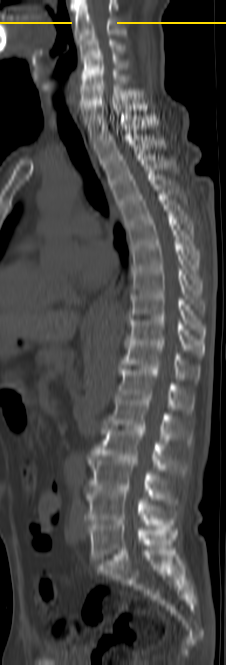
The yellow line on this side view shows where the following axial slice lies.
The line runs through the body of C2.
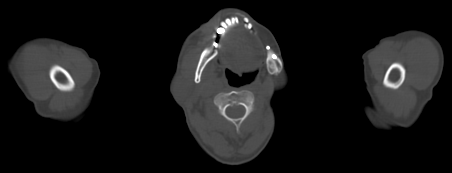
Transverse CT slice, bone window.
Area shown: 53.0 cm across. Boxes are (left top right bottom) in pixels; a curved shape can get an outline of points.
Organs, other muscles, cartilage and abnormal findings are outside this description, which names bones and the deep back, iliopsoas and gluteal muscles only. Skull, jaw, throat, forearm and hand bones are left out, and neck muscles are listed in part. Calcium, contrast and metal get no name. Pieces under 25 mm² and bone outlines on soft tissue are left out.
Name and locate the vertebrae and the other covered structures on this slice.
C2 vertebra at (214 91 253 131). The left humerus is at (383 62 405 89). Right humerus: (49 64 74 91).